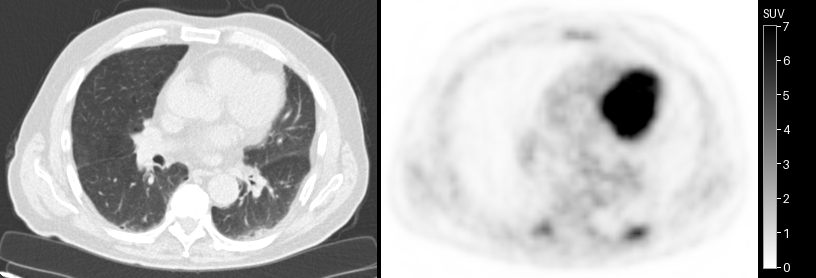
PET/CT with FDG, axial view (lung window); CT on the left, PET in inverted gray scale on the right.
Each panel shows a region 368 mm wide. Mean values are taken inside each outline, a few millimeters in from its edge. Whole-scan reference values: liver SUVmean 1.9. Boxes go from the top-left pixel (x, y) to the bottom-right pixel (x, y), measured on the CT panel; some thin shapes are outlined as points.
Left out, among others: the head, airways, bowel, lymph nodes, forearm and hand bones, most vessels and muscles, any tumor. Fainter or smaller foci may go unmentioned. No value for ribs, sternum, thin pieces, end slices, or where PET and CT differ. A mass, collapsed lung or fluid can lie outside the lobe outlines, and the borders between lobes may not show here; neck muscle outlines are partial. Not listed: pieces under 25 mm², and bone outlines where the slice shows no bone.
Thoracic level.
Left lower lobe, (212, 155) to (309, 238), SUVmean 0.6, well below the liver. Right lower lobe, (78, 155) to (187, 231), SUVmean 0.5, well below the liver. The right middle lobe is at (71, 70) to (167, 160) and (164, 50) to (186, 74), SUVmean 0.2, well below the liver. Left upper lobe, (242, 66) to (315, 168), SUVmean 0.6, well below the liver. Right upper lobe: (87, 44) to (187, 85) and (71, 122) to (94, 166). Myocardium, (221, 73) to (281, 138), above SUV 7, the top of the scale. The left atrium is at (193, 126) to (234, 155), SUVmean 1.3, below the liver. Right atrium: (165, 79) to (177, 95). The left ventricle is at (242, 86) to (267, 118), above SUV 7, the top of the scale. Right ventricle, (185, 55) to (251, 97), SUVmean 1.9, similar to the liver. Aorta (167, 90) to (215, 118) and (207, 173) to (238, 205): SUVmean 1.5, below the liver. The pulmonary artery is at (141, 141) to (172, 157). The left deep back muscles are at (192, 241) to (221, 258), SUVmean 1.0. Right deep back muscles (152, 236) to (180, 254): SUVmean 1.2. Left scapula at outline (337, 175) (342, 178) (340, 184) (322, 201) (311, 208) (313, 201) (331, 179). Right scapula at (34, 160) to (76, 211). Sternum at (181, 26) to (219, 42). The vertebrae (parts of two levels) are at (172, 186) to (207, 218) and (172, 224) to (181, 232) and (192, 224) to (203, 234) and (168, 227) to (203, 249). Right ribs: (112, 37) to (129, 49) and (67, 70) to (83, 100) and (62, 132) to (69, 151) and (68, 167) to (81, 205) and outline (168, 213) (172, 215) (171, 222) (150, 241) (139, 242) (110, 234) (111, 230) (133, 235) (153, 231) (164, 223). Left ribs: (272, 49) to (284, 58) and (309, 76) to (324, 109) and (318, 133) to (324, 155) and (299, 176) to (314, 205) and outline (207, 216) (221, 236) (237, 243) (251, 243) (268, 236) (274, 237) (271, 242) (258, 248) (222, 248) (204, 226).
There is a focus of increased uptake in the chest, left of the midline, next to the left lower lobe and a left rib (peak SUV 5.5 in this picture), at (242, 226) to (266, 241). A focus of increased uptake lies in the chest, right of the midline, next to a right rib and the right deep back muscles, at (159, 226) to (171, 235); peak SUV 3.8 in this picture. At the edge of a vertebra, degenerative change or muscle can take up FDG; infection, inflammation or a tumor can look the same.